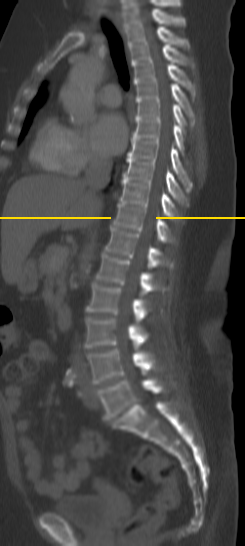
The yellow line on this side view shows where the following axial slice lies.
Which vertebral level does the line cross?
The line runs through the body of T11.
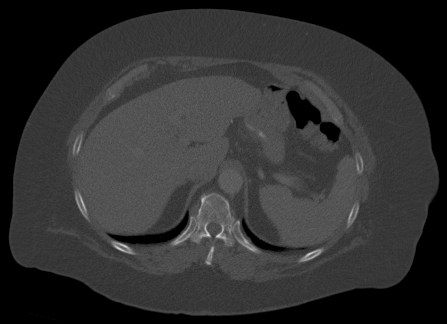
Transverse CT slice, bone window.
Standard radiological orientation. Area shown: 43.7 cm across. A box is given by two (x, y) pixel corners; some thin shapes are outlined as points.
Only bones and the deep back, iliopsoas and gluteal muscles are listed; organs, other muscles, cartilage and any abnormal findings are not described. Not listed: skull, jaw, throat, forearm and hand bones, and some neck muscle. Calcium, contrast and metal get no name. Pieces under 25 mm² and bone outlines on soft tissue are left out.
[{"structure": "part of T10", "location": "(207, 246)-(213, 263)"}, {"structure": "T11 vertebra", "location": "(191, 194)-(233, 245)"}, {"structure": "left 8th rib", "location": "(356, 154)-(363, 174)"}, {"structure": "left 9th rib", "location": "(347, 203)-(358, 228)"}, {"structure": "left 10th rib", "location": "(299, 249)-(321, 262)"}, {"structure": "left 11th rib", "location": "(232, 221)-(256, 252)"}, {"structure": "right 8th rib", "location": "(73, 135)-(81, 156)"}, {"structure": "right 9th rib", "location": "(76, 191)-(89, 220)"}, {"structure": "right 10th rib", "location": "(111, 241)-(136, 254)"}, {"structure": "right 11th rib", "location": "(170, 217)-(196, 245)"}, {"structure": "left deep back muscles", "location": "(214, 244)-(264, 277)"}, {"structure": "right deep back muscles", "location": "(150, 243)-(206, 271)"}]